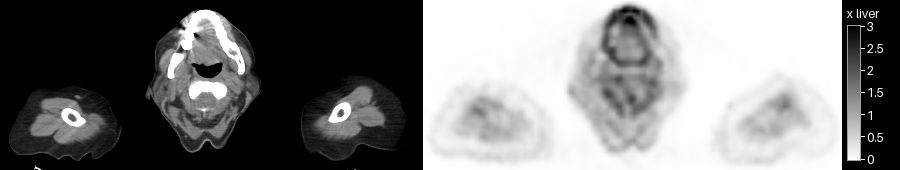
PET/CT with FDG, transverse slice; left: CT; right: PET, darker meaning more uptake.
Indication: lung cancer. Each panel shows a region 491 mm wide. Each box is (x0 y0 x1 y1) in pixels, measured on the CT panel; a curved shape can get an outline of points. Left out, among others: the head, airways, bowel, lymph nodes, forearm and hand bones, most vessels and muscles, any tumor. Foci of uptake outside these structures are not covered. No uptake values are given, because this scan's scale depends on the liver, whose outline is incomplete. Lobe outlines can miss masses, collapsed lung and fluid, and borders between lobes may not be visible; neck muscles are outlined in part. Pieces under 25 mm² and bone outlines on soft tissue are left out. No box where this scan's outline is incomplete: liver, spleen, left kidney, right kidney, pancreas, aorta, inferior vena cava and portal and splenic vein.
Level of the upper cervical spine.
[{"structure": "left humerus", "location": "(330 103 350 121)"}, {"structure": "right humerus", "location": "(61 108 83 125)"}, {"structure": "cervical vertebrae (parts of two levels)", "location": "(198 82 223 95) and (189 83 198 98) and (216 87 225 97)"}]